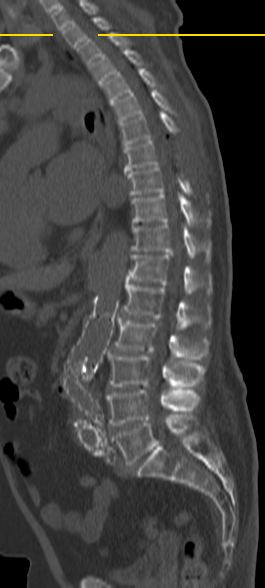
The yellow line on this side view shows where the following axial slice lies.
The slice is at T2.
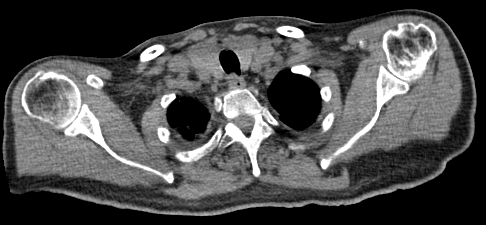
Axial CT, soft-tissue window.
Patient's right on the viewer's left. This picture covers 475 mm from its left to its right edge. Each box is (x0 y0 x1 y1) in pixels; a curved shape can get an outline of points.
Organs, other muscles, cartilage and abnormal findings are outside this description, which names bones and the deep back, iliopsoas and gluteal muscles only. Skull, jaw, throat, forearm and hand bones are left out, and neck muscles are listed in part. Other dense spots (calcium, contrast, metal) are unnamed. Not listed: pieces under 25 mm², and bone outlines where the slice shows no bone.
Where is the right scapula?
Outline 82,104 97,116 105,142 117,155 162,174 170,172 172,179 167,181 160,174 122,162 83,133 67,134 65,128 77,116 and (87 75 102 89).
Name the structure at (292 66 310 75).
Left rib 1.
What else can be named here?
Right rib 2: (158 128 168 141) and (215 98 220 110)
Left rib 3: (263 110 277 124) and (323 114 333 132)
Left rib 2: (320 88 330 101)
T2: (223 89 260 118)
Right rib 3: outline 218,131 220,131 220,137 217,143 199,158 191,161 183,161 178,158 177,154 194,151 203,146
Right rib 1: (161 94 174 107)
Left paraspinal muscles: (258 140 288 173)
Right humerus: (22 72 81 127)
Right clavicle: (140 45 162 61)
Left clavicle: (279 27 303 37)
Right paraspinal muscles: (215 143 248 179)
Part of T3: outline 257,116 273,129 273,133 264,136 257,145 257,176 248,148 242,142 234,141 220,147 221,137 229,123 248,139
Left scapula: outline 382,66 404,80 406,90 390,97 381,106 373,124 331,162 322,166 322,159 347,142 372,118 376,109 375,81
Left humerus: (383 22 436 81)